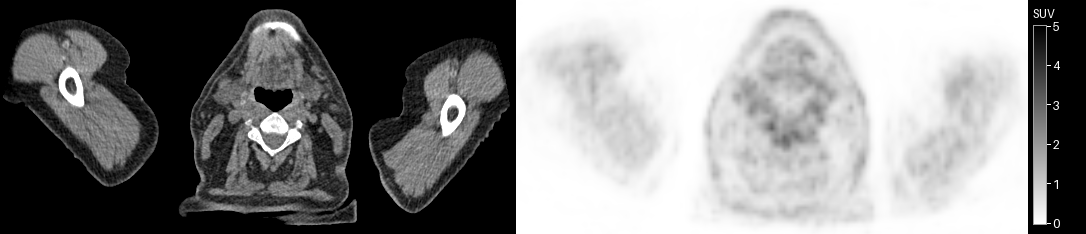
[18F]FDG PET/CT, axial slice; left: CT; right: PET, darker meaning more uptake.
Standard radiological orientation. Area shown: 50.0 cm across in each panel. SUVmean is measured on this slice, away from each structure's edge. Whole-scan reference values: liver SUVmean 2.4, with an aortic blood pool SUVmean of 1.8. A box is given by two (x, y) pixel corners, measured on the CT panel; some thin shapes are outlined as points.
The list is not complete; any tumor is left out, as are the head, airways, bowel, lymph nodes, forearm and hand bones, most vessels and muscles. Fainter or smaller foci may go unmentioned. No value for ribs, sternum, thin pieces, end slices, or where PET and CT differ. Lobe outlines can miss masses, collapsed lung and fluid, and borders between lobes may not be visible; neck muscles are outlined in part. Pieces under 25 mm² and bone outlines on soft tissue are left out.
Level of the middle cervical spine.
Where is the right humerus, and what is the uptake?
At (59, 66)-(83, 106); SUVmean 1.0.
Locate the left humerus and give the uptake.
At (440, 94)-(464, 136); SUVmean 1.0.
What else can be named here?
Cervical vertebra: (261, 113)-(287, 132) and outline (249, 119) (251, 126) (257, 129) (263, 143) (269, 149) (279, 149) (288, 137) (289, 130) (297, 126) (297, 121) (302, 122) (300, 128) (296, 129) (299, 138) (271, 155) (260, 143) (249, 137) (252, 129) (246, 123); SUVmean 1.8